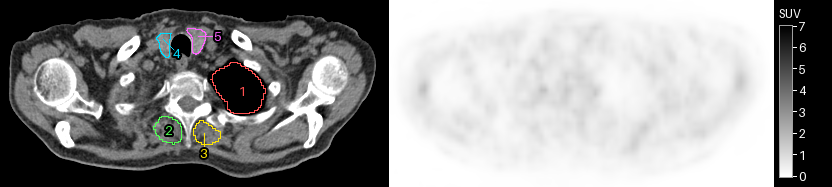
[18F]FDG PET/CT, transverse slice; left: CT; right: PET, darker meaning more uptake.
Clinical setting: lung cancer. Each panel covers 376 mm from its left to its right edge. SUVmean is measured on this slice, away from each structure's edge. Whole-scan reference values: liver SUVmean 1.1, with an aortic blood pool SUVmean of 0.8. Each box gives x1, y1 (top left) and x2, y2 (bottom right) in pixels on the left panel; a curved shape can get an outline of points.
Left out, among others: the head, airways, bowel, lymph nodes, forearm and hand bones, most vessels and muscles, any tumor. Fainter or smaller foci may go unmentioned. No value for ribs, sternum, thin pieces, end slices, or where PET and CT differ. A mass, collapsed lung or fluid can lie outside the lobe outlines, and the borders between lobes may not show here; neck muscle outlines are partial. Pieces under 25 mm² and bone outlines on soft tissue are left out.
The slice passes through the thoracic inlet.
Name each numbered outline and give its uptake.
1: upper lobe of the left lung, mean SUV 0.2, well below the liver
2: right paraspinal muscles, mean SUV 0.6
3: left paraspinal muscles, mean SUV 0.6
4: right lobe of the thyroid
5: left lobe of the thyroid, mean SUV 0.9, below the liver
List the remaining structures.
Left clavicle: x1=231 y1=30 x2=252 y2=51
Right clavicle: x1=117 y1=36 x2=139 y2=62
Left humerus: x1=309 y1=55 x2=347 y2=99; mean SUV 0.3
Right humerus: x1=33 y1=58 x2=76 y2=108; mean SUV 0.3
Left scapula: outline 308,84 333,101 316,108 322,126 313,144 306,147 307,118 300,115 283,124 294,114 283,103 302,95; mean SUV 0.7
Right scapula: x1=58 y1=92 x2=101 y2=116 and x1=54 y1=121 x2=73 y2=146; mean SUV 0.5
Vertebrae (parts of three levels): x1=172 y1=71 x2=197 y2=81 and outline 193,80 200,82 203,96 201,99 181,96 177,105 186,113 198,106 206,113 192,123 189,131 191,142 187,146 184,125 164,106 169,102 170,86 and x1=199 y1=105 x2=209 y2=113 and x1=207 y1=114 x2=223 y2=127; mean SUV 1.0
Right ribs: x1=121 y1=73 x2=134 y2=85 and x1=116 y1=103 x2=132 y2=113
Left ribs: x1=244 y1=60 x2=258 y2=70 and x1=269 y1=82 x2=278 y2=95 and x1=220 y1=108 x2=274 y2=122